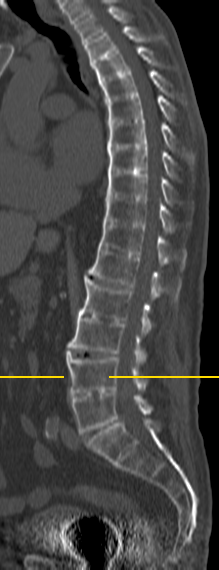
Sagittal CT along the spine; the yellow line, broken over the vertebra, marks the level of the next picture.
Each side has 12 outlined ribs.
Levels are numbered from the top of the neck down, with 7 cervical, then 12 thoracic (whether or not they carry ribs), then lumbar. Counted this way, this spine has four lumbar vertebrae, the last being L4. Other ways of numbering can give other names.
The line crosses the L3 vertebral body.
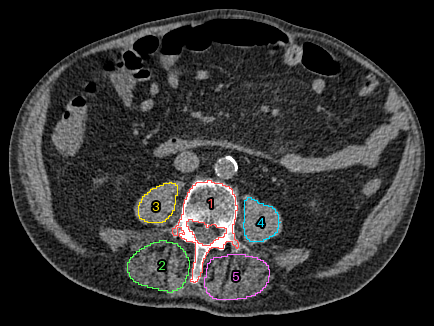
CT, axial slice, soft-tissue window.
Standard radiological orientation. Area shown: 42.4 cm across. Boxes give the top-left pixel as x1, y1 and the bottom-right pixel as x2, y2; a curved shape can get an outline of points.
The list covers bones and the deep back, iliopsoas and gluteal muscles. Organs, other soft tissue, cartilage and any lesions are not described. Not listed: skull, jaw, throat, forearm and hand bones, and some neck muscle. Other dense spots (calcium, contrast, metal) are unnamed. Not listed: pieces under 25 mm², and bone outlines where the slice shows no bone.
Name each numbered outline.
1: L3 vertebra
2: right deep back muscles
3: right psoas
4: left psoas
5: left deep back muscles